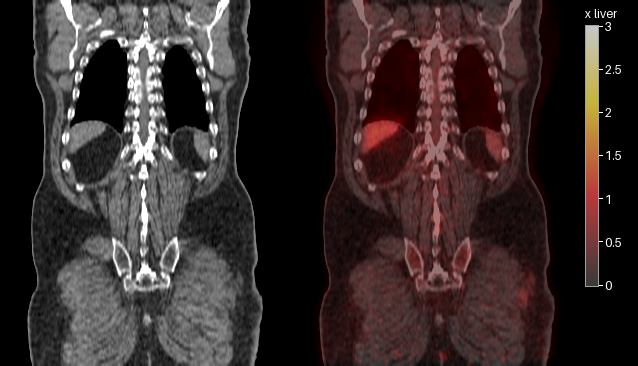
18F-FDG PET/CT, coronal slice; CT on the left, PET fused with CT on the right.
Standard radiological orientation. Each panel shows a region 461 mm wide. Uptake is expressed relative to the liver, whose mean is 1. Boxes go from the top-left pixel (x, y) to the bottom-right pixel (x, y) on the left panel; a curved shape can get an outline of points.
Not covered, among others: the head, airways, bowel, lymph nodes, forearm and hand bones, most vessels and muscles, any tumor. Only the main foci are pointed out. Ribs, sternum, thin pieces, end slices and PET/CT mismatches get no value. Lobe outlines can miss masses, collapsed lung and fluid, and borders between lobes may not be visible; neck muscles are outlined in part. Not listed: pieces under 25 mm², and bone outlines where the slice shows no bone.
The plane lies in the back part of the trunk.
| Structure | Location | Uptake |
|---|---|---|
| liver | (69, 122) to (105, 152) | mean uptake on this slice 1.1 times the whole liver's mean |
| left lower lobe | (163, 47) to (208, 130) | mean uptake 0.3 times the liver's |
| right lower lobe | (72, 50) to (125, 130) | mean uptake 0.3 times the liver's |
| right upper lobe | (96, 41) to (118, 55) | - |
| spleen | (194, 135) to (208, 159) | - |
| left deep back muscles | (148, 163) to (185, 265) and (149, 13) to (167, 40) | mean uptake 0.3 times the liver's |
| right deep back muscles | (103, 172) to (140, 268) and (121, 9) to (142, 37) | mean uptake 0.3 times the liver's |
| left gluteus maximus | (159, 247) to (231, 365) | mean uptake 0.2 times the liver's |
| right gluteus maximus | (57, 257) to (134, 365) | mean uptake 0.2 times the liver's |
| left gluteus medius | (187, 238) to (191, 243) | - |
| right gluteus medius | (86, 235) to (108, 256) | - |
| left ilium | (161, 238) to (178, 271) | mean uptake 0.5 times the liver's |
| right ilium | (112, 238) to (130, 274) | mean uptake 0.5 times the liver's |
| sacrum | (124, 260) to (169, 290) and (141, 253) to (144, 256) | mean uptake 0.3 times the liver's |
| left scapula | outline (221, 0) (227, 0) (224, 12) (221, 13) (219, 21) (213, 25) (209, 34) (212, 56) (212, 68) (210, 68) (207, 31) (192, 27) (191, 24) (187, 24) (186, 19) (188, 16) (194, 25) (210, 25) (214, 21) (216, 9) | - |
| right scapula | outline (61, 0) (69, 0) (72, 18) (77, 25) (95, 25) (96, 22) (100, 22) (100, 27) (95, 27) (94, 30) (78, 31) (77, 46) (72, 53) (72, 68) (70, 68) (69, 56) (75, 46) (76, 34) (72, 22) (68, 21) (68, 16) | - |
| vertebrae (parts of 16 levels) | (144, 9) to (147, 15) and (144, 22) to (147, 27) and (140, 31) to (149, 40) and (128, 41) to (162, 52) and (134, 50) to (137, 62) and (149, 50) to (153, 62) and (133, 69) to (140, 80) and (146, 69) to (151, 80) and (134, 81) to (141, 93) and (146, 81) to (153, 93) and (148, 94) to (154, 102) and (135, 97) to (141, 105) and (134, 109) to (138, 118) and (150, 109) to (155, 115) and (132, 122) to (138, 134) and (149, 122) to (157, 137) and (130, 135) to (157, 159) and (129, 153) to (136, 165) and (151, 156) to (156, 165) and (138, 166) to (147, 177) and (141, 185) to (145, 196) and (142, 200) to (146, 215) and (143, 216) to (146, 230) and (141, 231) to (145, 243) | - |
| right ribs | (101, 31) to (112, 37) and (119, 38) to (126, 46) and (87, 44) to (96, 52) and (127, 53) to (131, 58) and (80, 59) to (86, 65) and (128, 66) to (132, 80) and (75, 72) to (81, 83) and (128, 81) to (132, 87) and (73, 91) to (78, 99) and (129, 91) to (132, 99) and (126, 106) to (132, 115) and (68, 109) to (73, 118) and (125, 125) to (130, 130) and (62, 135) to (67, 143) and (122, 147) to (128, 155) and (62, 160) to (68, 171) and (77, 185) to (82, 190) | - |
| left ribs | (166, 38) to (191, 46) and (155, 53) to (163, 58) and (192, 53) to (201, 62) and (153, 66) to (159, 74) and (197, 69) to (204, 77) and (155, 78) to (160, 87) and (203, 84) to (208, 93) and (156, 94) to (161, 99) and (206, 103) to (212, 112) and (157, 109) to (163, 115) and (210, 125) to (216, 134) and (160, 125) to (166, 134) and (210, 147) to (216, 159) and (162, 147) to (170, 159) and (197, 172) to (205, 180) | - |